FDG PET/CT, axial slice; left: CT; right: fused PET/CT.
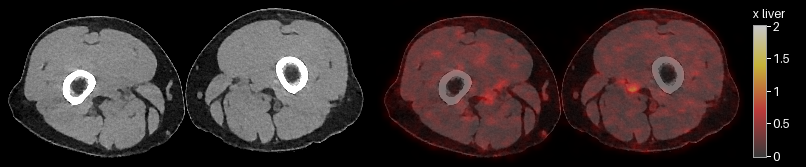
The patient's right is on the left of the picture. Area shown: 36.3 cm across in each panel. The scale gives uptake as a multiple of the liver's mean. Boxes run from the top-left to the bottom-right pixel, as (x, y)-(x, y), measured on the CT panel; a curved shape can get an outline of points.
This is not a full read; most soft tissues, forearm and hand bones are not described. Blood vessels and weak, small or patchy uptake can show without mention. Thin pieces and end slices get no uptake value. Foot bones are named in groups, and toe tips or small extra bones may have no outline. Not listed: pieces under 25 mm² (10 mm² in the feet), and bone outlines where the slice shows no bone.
The slice passes through the thighs.
[{"structure": "left femur", "location": "(275, 55)-(308, 92)", "uptake": "about 0.1 x liver"}, {"structure": "right femur", "location": "(62, 69)-(95, 105)", "uptake": "about 0.1 x liver"}]